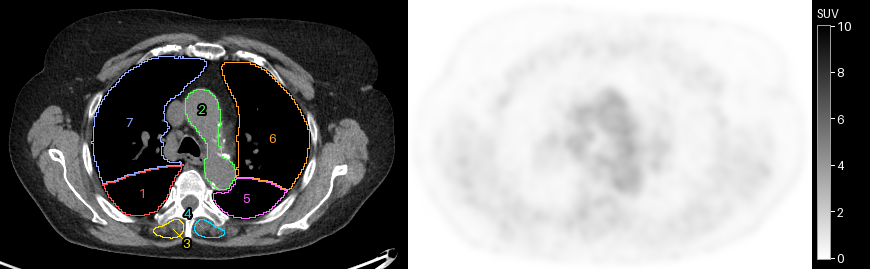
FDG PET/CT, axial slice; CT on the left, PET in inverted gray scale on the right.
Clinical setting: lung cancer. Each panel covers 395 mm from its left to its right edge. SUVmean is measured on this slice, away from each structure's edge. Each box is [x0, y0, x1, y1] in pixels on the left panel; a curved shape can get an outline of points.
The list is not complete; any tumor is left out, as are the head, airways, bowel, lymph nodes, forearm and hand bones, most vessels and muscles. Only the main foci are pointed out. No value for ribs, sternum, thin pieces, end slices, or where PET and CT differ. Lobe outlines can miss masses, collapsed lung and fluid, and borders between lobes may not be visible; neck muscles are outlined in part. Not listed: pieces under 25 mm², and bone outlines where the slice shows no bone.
Chest.
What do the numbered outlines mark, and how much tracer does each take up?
1: right lower lobe, SUVmean about 0.5
2: aorta, SUVmean about 2.5
3: right deep back muscles, SUVmean about 1.1
4: left deep back muscles, SUVmean about 1.1
5: left lower lobe, SUVmean about 0.5
6: left upper lobe, SUVmean about 0.6
7: right upper lobe, SUVmean about 0.6
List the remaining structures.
Left scapula: outline 339,165 345,165 346,172 333,179 328,196 308,217 307,226 287,227 279,232 282,225 302,218 322,200 329,190 332,172
Right scapula: outline 51,149 62,153 67,180 104,223 93,220 91,210 70,188 64,178 62,165 49,154
Sternum: [189, 43, 224, 58]
Vertebrae (parts of two levels): [176, 170, 205, 192] and outline 178,188 201,193 202,201 223,223 217,226 209,218 197,215 188,218 175,216 160,224 161,215 175,203 and [186, 218, 193, 237]; SUVmean about 1.6
Right ribs: [89, 94, 100, 119] and [84, 146, 91, 175] and [164, 188, 175, 207] and [98, 198, 133, 222]
Left ribs: [264, 64, 284, 86] and [307, 115, 316, 143] and [302, 161, 314, 187] and [205, 189, 227, 220] and [256, 198, 292, 223]